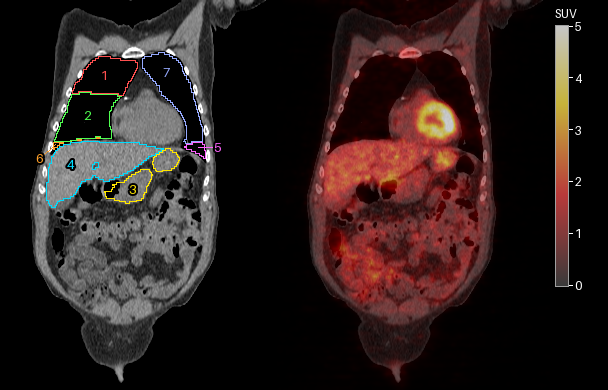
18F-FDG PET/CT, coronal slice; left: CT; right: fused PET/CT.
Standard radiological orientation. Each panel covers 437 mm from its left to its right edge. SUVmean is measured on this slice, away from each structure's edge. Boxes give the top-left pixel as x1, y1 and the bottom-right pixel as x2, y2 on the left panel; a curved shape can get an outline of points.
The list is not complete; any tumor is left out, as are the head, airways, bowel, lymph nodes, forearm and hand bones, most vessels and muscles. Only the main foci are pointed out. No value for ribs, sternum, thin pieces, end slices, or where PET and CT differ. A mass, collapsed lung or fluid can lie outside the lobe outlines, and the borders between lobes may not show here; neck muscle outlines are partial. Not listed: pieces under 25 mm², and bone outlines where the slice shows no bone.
The plane lies in the front part of the trunk.
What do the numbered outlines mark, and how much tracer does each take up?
1: right upper lobe, SUVmean 0.3
2: right middle lobe, SUVmean 0.3
3: stomach, SUVmean 1.8
4: liver, SUVmean 1.9
5: left lower lobe
6: right lower lobe
7: left upper lobe, SUVmean 0.3
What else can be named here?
Gallbladder: x1=55 y1=199 x2=71 y2=209
Myocardium: outline 156,103 168,103 179,112 183,122 183,130 178,140 161,143 149,138 145,130 145,120 147,119 148,111; SUVmean 3.0
Right atrium: x1=110 y1=99 x2=127 y2=136; SUVmean 0.9
Left ventricle: x1=153 y1=109 x2=178 y2=140; SUVmean 4.1
Right ventricle: x1=124 y1=88 x2=160 y2=143; SUVmean 1.5
Sternum: x1=123 y1=47 x2=143 y2=57
Right ribs: x1=95 y1=51 x2=105 y2=55 and x1=78 y1=71 x2=81 y2=78 and x1=67 y1=88 x2=71 y2=96 and x1=62 y1=105 x2=66 y2=111 and x1=53 y1=122 x2=57 y2=130 and x1=48 y1=142 x2=52 y2=151 and x1=43 y1=167 x2=45 y2=175 and x1=38 y1=184 x2=44 y2=192
Left ribs: x1=166 y1=49 x2=174 y2=55 and x1=184 y1=67 x2=188 y2=74 and x1=192 y1=86 x2=196 y2=95 and x1=198 y1=105 x2=202 y2=113 and x1=203 y1=126 x2=207 y2=136 and x1=206 y1=150 x2=208 y2=160 and x1=203 y1=176 x2=207 y2=185 and x1=203 y1=191 x2=208 y2=200